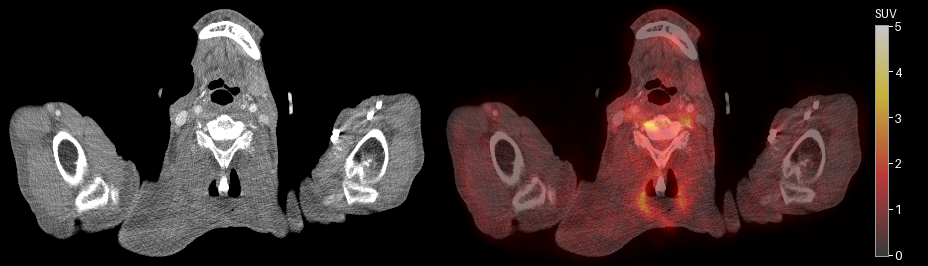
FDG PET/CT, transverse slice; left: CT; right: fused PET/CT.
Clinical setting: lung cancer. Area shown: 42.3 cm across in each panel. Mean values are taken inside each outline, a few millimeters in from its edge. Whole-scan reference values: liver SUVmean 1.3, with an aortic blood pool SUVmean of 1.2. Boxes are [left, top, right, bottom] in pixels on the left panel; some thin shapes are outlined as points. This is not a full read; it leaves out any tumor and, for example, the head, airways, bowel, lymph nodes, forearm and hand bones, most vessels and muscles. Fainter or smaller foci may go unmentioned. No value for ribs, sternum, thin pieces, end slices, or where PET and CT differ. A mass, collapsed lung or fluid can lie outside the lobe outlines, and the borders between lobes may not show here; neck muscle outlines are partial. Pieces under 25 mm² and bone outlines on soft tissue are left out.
Level of the middle cervical spine.
Left deep back muscles (part) at [239, 164, 252, 187]. The right deep back muscles (part) are at [196, 164, 210, 183], SUVmean about 1.2. Right clavicle at [109, 187, 117, 201]. The left humerus is at [345, 129, 388, 186], SUVmean about 0.5. The right humerus is at [53, 131, 88, 187], SUVmean about 0.4. Left scapula, [342, 176, 377, 203], SUVmean about 0.4. Right scapula [76, 177, 108, 212]: SUVmean about 0.5. Cervical vertebrae (parts of three levels) [208, 116, 242, 135] and [208, 125, 242, 138] and outline 197,131 210,137 213,146 222,151 229,150 246,131 252,135 249,146 239,147 227,166 223,167 209,147 200,146 and [219, 177, 227, 190]: SUVmean about 2.1.
There is a focus of increased uptake at the level of the middle of the neck, right of the midline, behind the spine (peak SUV 2.8 in this picture), at [202, 193, 208, 208].